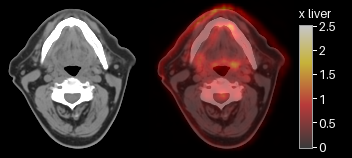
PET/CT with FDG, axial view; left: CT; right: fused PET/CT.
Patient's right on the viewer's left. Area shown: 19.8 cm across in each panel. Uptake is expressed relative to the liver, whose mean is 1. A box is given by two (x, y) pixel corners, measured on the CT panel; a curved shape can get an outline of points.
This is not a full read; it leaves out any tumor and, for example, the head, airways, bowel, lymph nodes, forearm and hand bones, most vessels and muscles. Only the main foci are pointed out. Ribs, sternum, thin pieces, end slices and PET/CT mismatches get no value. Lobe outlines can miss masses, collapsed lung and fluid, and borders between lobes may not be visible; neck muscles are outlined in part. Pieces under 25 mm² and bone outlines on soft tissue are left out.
Level of the upper cervical spine.
Cervical vertebra: (52, 79)-(93, 108).